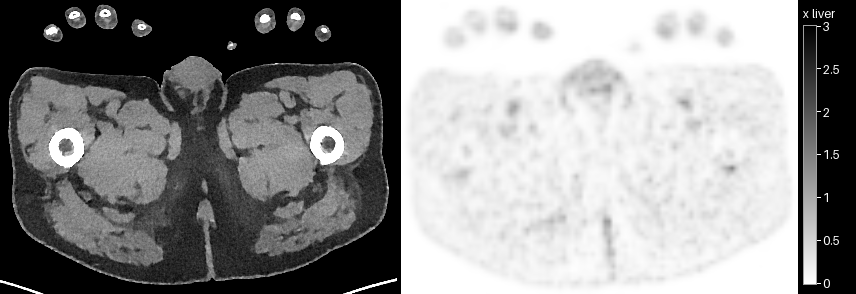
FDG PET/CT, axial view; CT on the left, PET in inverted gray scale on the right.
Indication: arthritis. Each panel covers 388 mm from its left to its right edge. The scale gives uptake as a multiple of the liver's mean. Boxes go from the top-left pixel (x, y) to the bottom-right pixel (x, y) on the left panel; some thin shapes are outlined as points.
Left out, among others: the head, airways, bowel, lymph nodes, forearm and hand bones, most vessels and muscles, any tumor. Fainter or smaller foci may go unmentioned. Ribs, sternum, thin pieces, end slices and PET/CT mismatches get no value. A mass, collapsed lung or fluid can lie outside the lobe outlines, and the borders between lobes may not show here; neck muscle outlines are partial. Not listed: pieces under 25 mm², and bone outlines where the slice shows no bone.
Level of the upper thighs, below the pelvic bones.
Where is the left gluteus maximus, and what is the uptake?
At (261, 183) to (352, 251); mean uptake 0.2 times the liver's.
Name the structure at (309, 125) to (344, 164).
Left femur, mean uptake 0.1 times the liver's.
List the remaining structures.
Right gluteus maximus: (49, 190) to (158, 262); mean uptake 0.2 times the liver's
Right femur: (48, 126) to (84, 167); mean uptake 0.2 times the liver's